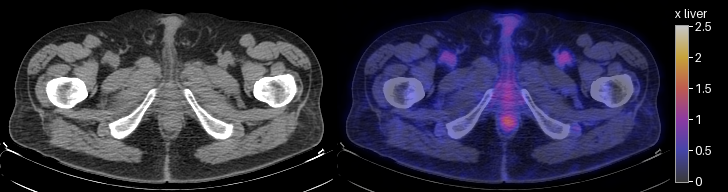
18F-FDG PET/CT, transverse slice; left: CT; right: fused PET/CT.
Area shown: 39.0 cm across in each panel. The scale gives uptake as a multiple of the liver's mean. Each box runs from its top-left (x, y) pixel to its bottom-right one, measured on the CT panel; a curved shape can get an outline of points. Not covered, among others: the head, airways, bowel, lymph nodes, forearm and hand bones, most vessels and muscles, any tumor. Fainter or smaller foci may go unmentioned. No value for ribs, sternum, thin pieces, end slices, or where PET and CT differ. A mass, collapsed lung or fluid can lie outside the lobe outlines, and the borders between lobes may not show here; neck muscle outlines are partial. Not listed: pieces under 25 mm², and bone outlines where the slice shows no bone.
Pelvis.
The left gluteus maximus is at (197, 114) to (296, 163), mean uptake 0.3 times the liver's. Right gluteus maximus (45, 117) to (139, 161): mean uptake 0.3 times the liver's. Left iliopsoas, (243, 62) to (263, 80), mean uptake 0.3 times the liver's. Right iliopsoas, (77, 60) to (97, 82), mean uptake 0.3 times the liver's. Left inferior pubic (ischiopubic) ramus and ischium outline (184, 89) (190, 91) (198, 105) (210, 116) (231, 125) (227, 138) (216, 138) (204, 128) (184, 96): mean uptake 0.3 times the liver's. Right inferior pubic (ischiopubic) ramus and ischium, outline (152, 89) (155, 90) (155, 95) (136, 126) (127, 135) (114, 137) (110, 133) (109, 125) (131, 114), mean uptake 0.3 times the liver's. Left femur, (253, 74) to (296, 107), mean uptake 0.2 times the liver's. Right femur, (46, 77) to (87, 108), mean uptake 0.3 times the liver's.